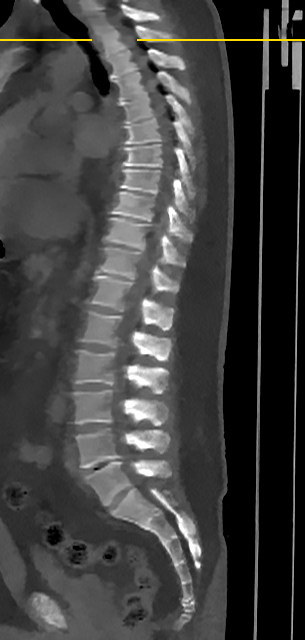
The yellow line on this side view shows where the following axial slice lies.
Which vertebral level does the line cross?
Level: T2.
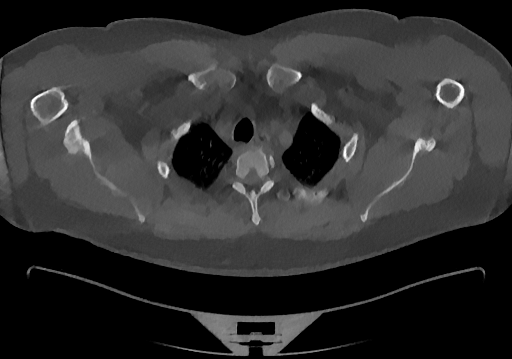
CT, axial slice, bone window.
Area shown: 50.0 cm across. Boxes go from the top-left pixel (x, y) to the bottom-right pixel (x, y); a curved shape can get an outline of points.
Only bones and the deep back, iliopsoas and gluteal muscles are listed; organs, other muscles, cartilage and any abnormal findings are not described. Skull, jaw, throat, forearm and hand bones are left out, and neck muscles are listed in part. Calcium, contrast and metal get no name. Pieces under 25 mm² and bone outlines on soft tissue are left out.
| Structure | Location |
|---|---|
| T2 | (236, 150) to (269, 177) and outline (233, 184) (239, 189) (244, 189) (250, 196) (257, 195) (262, 187) (266, 189) (272, 184) (271, 189) (262, 192) (255, 203) (260, 219) (257, 225) (252, 220) (252, 204) (243, 194) (233, 188) |
| part of T3 | (275, 190) to (289, 202) and (264, 181) to (272, 188) and (235, 183) to (243, 188) |
| left rib 1 | (311, 101) to (334, 123) |
| left rib 2 | (345, 131) to (357, 160) and (269, 157) to (273, 165) |
| left rib 3 | (295, 188) to (329, 201) |
| right rib 1 | (171, 119) to (190, 140) |
| right rib 2 | (157, 161) to (166, 177) |
| left clavicle | (269, 63) to (300, 86) |
| right clavicle | (189, 64) to (232, 89) |
| left humerus | (436, 77) to (464, 108) |
| right humerus | (29, 86) to (66, 125) |
| left scapula | outline (418, 138) (433, 138) (435, 146) (432, 151) (417, 157) (407, 179) (382, 195) (364, 222) (362, 215) (370, 204) (388, 187) (401, 180) (410, 168) |
| right scapula | outline (72, 123) (76, 123) (80, 134) (89, 140) (92, 162) (97, 171) (132, 198) (145, 218) (143, 222) (138, 220) (129, 198) (116, 195) (104, 185) (85, 157) (70, 156) (67, 152) (64, 138) |
| left paraspinal muscles | (260, 196) to (293, 227) |
| right paraspinal muscles | (214, 193) to (250, 229) |